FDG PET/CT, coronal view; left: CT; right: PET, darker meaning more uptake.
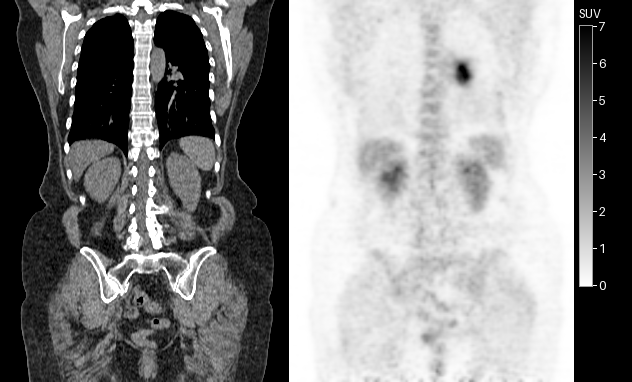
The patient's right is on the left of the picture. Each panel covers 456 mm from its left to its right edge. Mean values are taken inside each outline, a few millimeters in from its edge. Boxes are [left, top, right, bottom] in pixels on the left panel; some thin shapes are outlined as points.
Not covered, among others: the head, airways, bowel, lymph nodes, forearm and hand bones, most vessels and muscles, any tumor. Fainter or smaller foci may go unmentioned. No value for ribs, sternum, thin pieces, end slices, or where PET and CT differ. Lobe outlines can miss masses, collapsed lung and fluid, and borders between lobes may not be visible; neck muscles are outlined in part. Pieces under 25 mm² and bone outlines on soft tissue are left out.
The plane lies in the back part of the trunk.
[{"structure": "left kidney", "location": "[166, 152, 200, 211]", "uptake": "SUVmean 2.8, above the liver"}, {"structure": "right kidney", "location": "[84, 155, 120, 201]", "uptake": "SUVmean 3.2, above the liver"}, {"structure": "liver", "location": "[69, 140, 113, 181]", "uptake": "SUVmean 2.3"}, {"structure": "left lower lobe", "location": "[156, 64, 214, 147]", "uptake": "SUVmean 0.8, well below the liver"}, {"structure": "right lower lobe", "location": "[68, 64, 132, 154]", "uptake": "SUVmean 0.7, well below the liver"}, {"structure": "left upper lobe", "location": "[154, 11, 209, 74]", "uptake": "SUVmean 0.5, well below the liver"}, {"structure": "right upper lobe", "location": "[78, 15, 132, 72]", "uptake": "SUVmean 0.5, well below the liver"}, {"structure": "spleen", "location": "[179, 135, 214, 169]", "uptake": "SUVmean 2.0, similar to the liver"}, {"structure": "aorta", "location": "[150, 49, 165, 83]", "uptake": "SUVmean 1.8, below the liver"}, {"structure": "left deep back muscles", "location": "[151, 0, 156, 1]"}, {"structure": "right deep back muscles", "location": "[120, 0, 132, 5]"}, {"structure": "left gluteus maximus", "location": "[186, 298, 245, 381]", "uptake": "SUVmean 0.8"}, {"structure": "right gluteus maximus", "location": "outline 55,298 64,309 64,321 68,328 66,335 67,347 77,350 84,358 86,365 91,365 99,358 105,361 102,370 97,373 94,381 67,381 67,373 62,366 59,346 51,325 51,305", "uptake": "SUVmean 0.8"}, {"structure": "left gluteus medius", "location": "[197, 255, 227, 312]", "uptake": "SUVmean 0.9"}, {"structure": "right gluteus medius", "location": "[57, 253, 98, 314]", "uptake": "SUVmean 0.9"}, {"structure": "right psoas", "location": "[114, 193, 125, 231] and [123, 182, 125, 188]"}, {"structure": "right iliacus", "location": "[98, 253, 106, 263]"}, {"structure": "left ilium", "location": "outline 210,245 213,247 214,252 202,260 196,273 192,297 184,299 175,291 175,288 180,277 189,269 189,258 203,247 209,247", "uptake": "SUVmean 1.6"}, {"structure": "right ilium", "location": "outline 81,247 87,247 94,251 104,268 106,276 120,290 120,293 117,293 108,302 104,302 101,297 98,275 91,262 79,252", "uptake": "SUVmean 1.7"}, {"structure": "sacrum", "location": "[107, 253, 188, 291]", "uptake": "SUVmean 1.5"}, {"structure": "left scapula", "location": "outline 215,0 225,0 227,4 225,6 222,5 220,8 221,21 224,26 227,26 230,47 231,68 228,81 218,24 213,14 203,10 204,6 213,6", "uptake": "SUVmean 1.1"}, {"structure": "right scapula", "location": "outline 62,9 66,9 70,15 80,16 78,20 69,22 64,34 64,63 61,67 61,81 63,89 62,93 60,93 58,89 58,77 59,69 62,63 63,34 65,29 65,22 62,18", "uptake": "SUVmean 1.0"}, {"structure": "vertebrae (parts of 17 levels)", "location": "[131, 0, 151, 6] and [145, 4, 161, 12] and [120, 6, 137, 14] and [134, 21, 152, 33] and [135, 36, 151, 48] and [134, 47, 150, 59] and [133, 60, 148, 72] and [132, 73, 149, 85] and [132, 86, 150, 98] and [131, 101, 151, 113] and [132, 116, 152, 128] and [131, 131, 153, 145] and [131, 148, 139, 160] and [147, 148, 153, 158] and [131, 167, 136, 175] and [149, 167, 153, 175] and [149, 182, 155, 196] and [132, 185, 136, 194] and [146, 198, 167, 214] and [129, 204, 133, 212] and [146, 213, 167, 233] and [128, 219, 134, 231] and [150, 228, 174, 246] and [124, 232, 138, 248]", "uptake": "SUVmean 1.9"}, {"structure": "right ribs", "location": "[103, 7, 120, 12] and [87, 19, 94, 25] and [129, 21, 133, 25] and [79, 30, 84, 38] and [74, 47, 80, 55] and [72, 62, 77, 70] and [71, 79, 75, 87] and [69, 95, 73, 106] and [67, 118, 70, 128] and [64, 142, 68, 153] and [128, 152, 130, 158] and [67, 169, 70, 179] and [79, 197, 83, 203]"}, {"structure": "left ribs", "location": "[161, 4, 181, 10] and [193, 15, 199, 21] and [152, 19, 155, 25] and [201, 28, 206, 35] and [205, 41, 211, 51] and [209, 58, 214, 66] and [209, 73, 213, 83] and [209, 90, 213, 100] and [211, 110, 214, 121] and [154, 129, 157, 139] and [215, 135, 219, 145] and [154, 150, 158, 156] and [215, 163, 218, 169] and [206, 191, 209, 197]"}]
Increased uptake in or close to the left kidney lies at [176, 169, 178, 171]; peak SUV 4.3 in this picture. Increased uptake in or close to the right kidney lies at [94, 167, 111, 184]; peak SUV 5.0 in this picture.
There is a focus of increased uptake in the left lung field, in or next to the left lower lobe (peak above SUV 7, the top of the scale), at [166, 60, 182, 85].